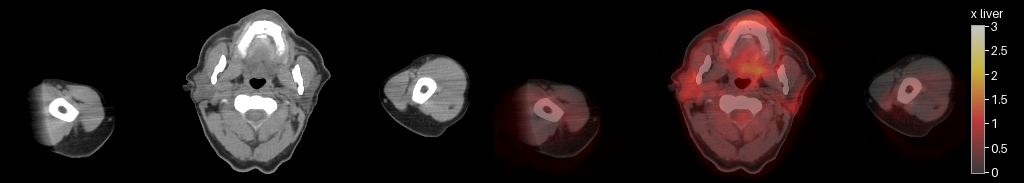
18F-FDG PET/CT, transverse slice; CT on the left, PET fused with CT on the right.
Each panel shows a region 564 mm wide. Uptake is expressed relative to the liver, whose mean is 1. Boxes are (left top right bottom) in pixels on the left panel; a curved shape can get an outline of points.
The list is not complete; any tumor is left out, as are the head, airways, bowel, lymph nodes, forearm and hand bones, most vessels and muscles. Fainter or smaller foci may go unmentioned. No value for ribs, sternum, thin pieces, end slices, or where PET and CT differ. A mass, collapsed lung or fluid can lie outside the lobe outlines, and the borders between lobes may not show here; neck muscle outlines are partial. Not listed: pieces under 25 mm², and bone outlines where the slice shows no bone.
Level of the upper cervical spine.
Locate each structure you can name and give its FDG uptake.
Left humerus, (413 77 436 102), about 0.4 x liver. The right humerus is at (48 98 76 120), about 0.4 x liver. Cervical vertebrae (parts of two levels) at (235 95 247 111) and (246 96 269 111) and (264 99 276 111).
Focal uptake at the level of the upper neck, left of the midline, in front of the spine, at (257 67 276 75): up to 1.5 x liver.